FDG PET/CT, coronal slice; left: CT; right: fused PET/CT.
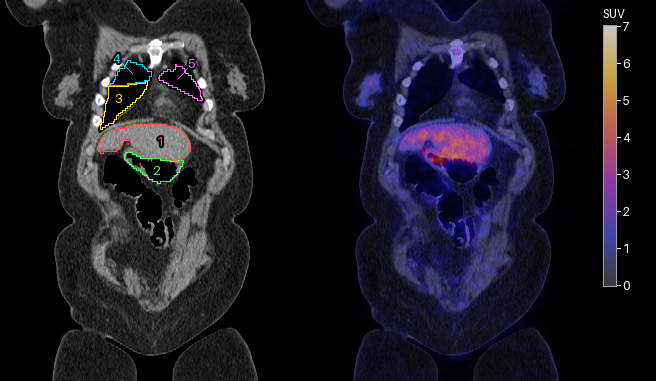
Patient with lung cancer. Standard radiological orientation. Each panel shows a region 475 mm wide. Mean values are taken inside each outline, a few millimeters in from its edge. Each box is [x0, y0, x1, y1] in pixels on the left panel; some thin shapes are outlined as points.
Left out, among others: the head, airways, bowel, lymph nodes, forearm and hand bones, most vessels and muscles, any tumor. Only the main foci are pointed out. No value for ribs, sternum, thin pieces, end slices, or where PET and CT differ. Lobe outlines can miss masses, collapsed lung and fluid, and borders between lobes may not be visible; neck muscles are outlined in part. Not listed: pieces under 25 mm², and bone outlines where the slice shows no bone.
The plane lies in the front part of the trunk.
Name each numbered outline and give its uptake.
1: liver, SUVmean 3.1
2: stomach, SUVmean 1.5; in or next to it: peak SUV 4.9 in this picture
3: right middle lobe, SUVmean 0.4
4: right upper lobe
5: left upper lobe
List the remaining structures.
Sternum: [147, 39, 162, 65]
Right ribs: [111, 62, 120, 68] and [101, 77, 108, 85] and [95, 96, 102, 104] and [93, 116, 99, 127]
Left ribs: [189, 58, 195, 67] and [199, 79, 206, 87] and [206, 99, 212, 110]